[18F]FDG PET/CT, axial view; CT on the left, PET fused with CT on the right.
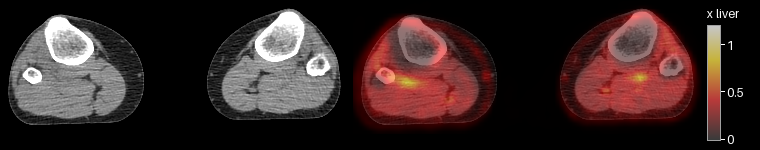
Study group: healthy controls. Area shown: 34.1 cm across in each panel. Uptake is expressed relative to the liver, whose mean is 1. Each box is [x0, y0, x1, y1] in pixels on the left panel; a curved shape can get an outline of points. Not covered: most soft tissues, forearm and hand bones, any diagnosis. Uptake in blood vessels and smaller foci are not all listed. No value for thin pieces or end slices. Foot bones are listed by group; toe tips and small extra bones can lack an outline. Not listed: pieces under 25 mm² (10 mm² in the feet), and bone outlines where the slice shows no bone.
The slice passes through the lower legs.
Left fibula [306, 55, 330, 75]: mean uptake 0.1 times the liver's. Right fibula, [23, 67, 41, 83], mean uptake 0.5 times the liver's. Left tibia [255, 12, 304, 62]: mean uptake 0.1 times the liver's. The right tibia is at [44, 17, 93, 65], mean uptake 0.2 times the liver's.